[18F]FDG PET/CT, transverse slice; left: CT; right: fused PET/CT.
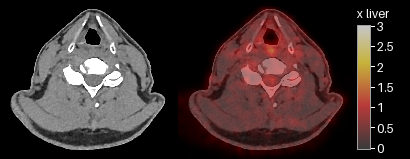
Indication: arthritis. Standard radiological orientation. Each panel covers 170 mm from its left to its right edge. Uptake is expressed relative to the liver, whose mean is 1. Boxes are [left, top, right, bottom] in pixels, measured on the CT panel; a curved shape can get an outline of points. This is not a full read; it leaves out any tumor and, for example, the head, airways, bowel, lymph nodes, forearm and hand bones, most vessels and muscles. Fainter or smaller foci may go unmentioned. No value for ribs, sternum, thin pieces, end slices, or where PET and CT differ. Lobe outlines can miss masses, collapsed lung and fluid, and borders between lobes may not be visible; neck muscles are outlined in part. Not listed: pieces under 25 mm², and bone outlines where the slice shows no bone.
Level of the middle cervical spine.
Anatomy and uptake:
Cervical vertebrae (parts of two levels): [87, 57, 103, 65] and outline 80,63 89,71 88,75 84,73 82,76 89,88 97,88 103,82 107,74 101,75 100,72 106,68 107,74 120,72 122,81 106,82 94,101 90,101 89,94 80,85 69,84 64,78 64,71 77,72 and [107, 83, 119, 85]